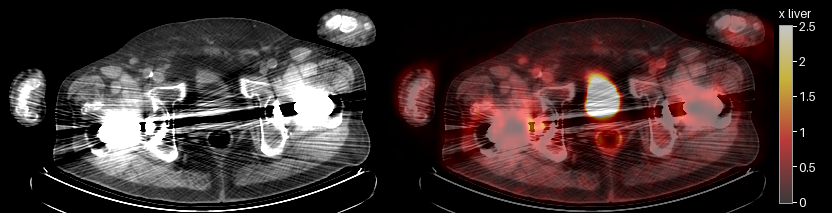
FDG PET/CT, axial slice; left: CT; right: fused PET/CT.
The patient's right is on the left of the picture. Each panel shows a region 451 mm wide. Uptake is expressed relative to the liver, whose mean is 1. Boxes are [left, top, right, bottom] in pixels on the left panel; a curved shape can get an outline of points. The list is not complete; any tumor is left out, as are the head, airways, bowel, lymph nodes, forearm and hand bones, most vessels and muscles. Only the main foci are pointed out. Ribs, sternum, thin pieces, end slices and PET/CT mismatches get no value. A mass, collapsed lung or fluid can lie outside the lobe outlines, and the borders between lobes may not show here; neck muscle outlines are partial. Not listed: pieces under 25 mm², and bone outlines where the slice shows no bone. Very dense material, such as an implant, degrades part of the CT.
Pelvis.
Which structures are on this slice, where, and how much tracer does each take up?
Structures:
Urinary bladder: [196, 70, 227, 95]; peak above 2.5 times the liver's mean, the top of the scale
Left femoral artery: [267, 59, 277, 68]
Right femoral artery: [143, 68, 152, 77]
Left femoral vein: [260, 66, 267, 74]
Right external iliac or femoral vein: [153, 72, 164, 82]
Left gluteus maximus: outline 321,140 333,142 333,151 303,170 270,181 242,185 237,180 238,172 243,169 284,159 305,145; mean uptake 0.3 times the liver's
Right gluteus maximus: [119, 165, 205, 190]; mean uptake 0.4 times the liver's
Right iliopsoas: [117, 74, 133, 89]
Left hip bone: [258, 114, 291, 156] and [241, 79, 269, 99]; mean uptake 0.5 times the liver's
Right hip bone: [138, 113, 177, 161] and [147, 84, 185, 109]; mean uptake 0.6 times the liver's
Left femur: [292, 92, 341, 128] and [274, 102, 280, 115]; mean uptake 0.3 times the liver's
Right femur: [91, 118, 151, 159] and [146, 119, 154, 134] and [83, 142, 94, 146]; mean uptake 0.4 times the liver's
On PET there is increased uptake at [196, 76, 229, 116], in or next to the urinary bladder (peak above 2.5 times the liver's mean, the top of the scale).